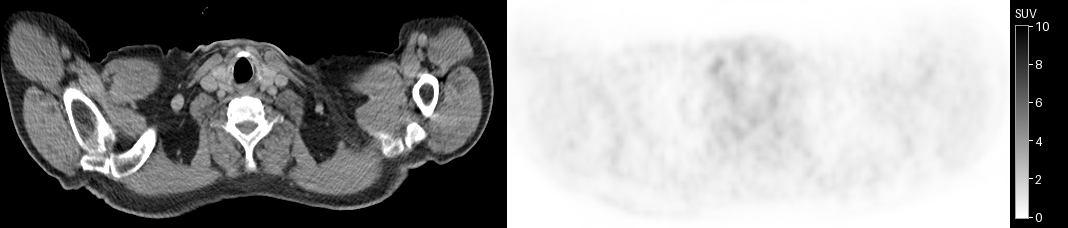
FDG PET/CT, axial view; CT on the left, PET in inverted gray scale on the right.
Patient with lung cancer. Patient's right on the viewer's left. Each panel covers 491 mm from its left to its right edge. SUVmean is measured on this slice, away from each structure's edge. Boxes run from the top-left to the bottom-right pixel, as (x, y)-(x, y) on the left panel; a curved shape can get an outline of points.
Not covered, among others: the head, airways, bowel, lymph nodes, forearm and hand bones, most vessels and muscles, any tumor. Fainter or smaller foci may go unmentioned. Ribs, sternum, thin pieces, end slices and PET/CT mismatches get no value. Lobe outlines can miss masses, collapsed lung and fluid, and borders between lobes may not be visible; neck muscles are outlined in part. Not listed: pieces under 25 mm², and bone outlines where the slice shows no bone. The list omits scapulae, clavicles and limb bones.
The slice passes through the lower neck.
Left deep back muscles (part), (257, 137)-(285, 167), SUVmean 1.2. Right deep back muscles (part) (211, 136)-(240, 167): SUVmean 1.2. Cervical vertebrae (parts of two levels) (229, 97)-(257, 108) and outline (258, 100) (264, 120) (282, 116) (282, 121) (275, 121) (270, 130) (254, 143) (251, 149) (254, 165) (251, 167) (240, 140) (220, 125) (211, 123) (215, 120) (228, 122) (229, 108) (237, 111): SUVmean 1.5.